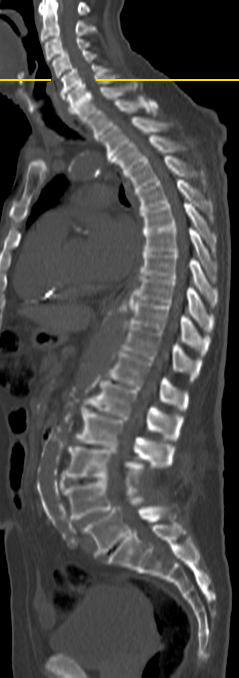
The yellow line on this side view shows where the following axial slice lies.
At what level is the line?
The slice is at C5.
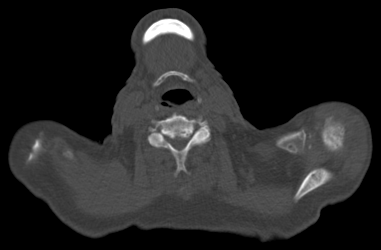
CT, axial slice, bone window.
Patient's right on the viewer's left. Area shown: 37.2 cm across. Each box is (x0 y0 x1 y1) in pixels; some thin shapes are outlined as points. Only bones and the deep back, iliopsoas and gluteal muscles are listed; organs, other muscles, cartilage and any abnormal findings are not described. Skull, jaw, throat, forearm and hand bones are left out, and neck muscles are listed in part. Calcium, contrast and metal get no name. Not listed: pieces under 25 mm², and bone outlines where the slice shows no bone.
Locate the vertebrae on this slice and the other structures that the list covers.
Labeled structures:
- C5 vertebra: (149 114 208 136) and (148 136 164 146)
- Part of C6: outline 201,127 208,128 210,135 207,141 194,144 185,154 184,166 188,173 181,169 175,175 177,160 174,154 165,147 164,142 151,134 159,133 175,150 180,151
- Left clavicle: (276 130 305 152)
- Right clavicle: (65 151 71 156)
- Left humerus: (318 117 346 155)
- Left scapula: (294 166 332 200) and (306 127 319 147)
- Right scapula: (28 138 42 161)
- Left deep back muscles (part): (192 156 214 187)
- Right deep back muscles (part): (149 162 171 187)